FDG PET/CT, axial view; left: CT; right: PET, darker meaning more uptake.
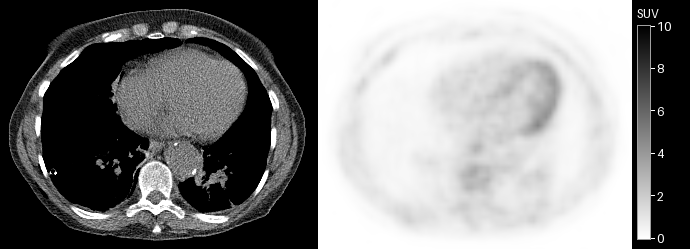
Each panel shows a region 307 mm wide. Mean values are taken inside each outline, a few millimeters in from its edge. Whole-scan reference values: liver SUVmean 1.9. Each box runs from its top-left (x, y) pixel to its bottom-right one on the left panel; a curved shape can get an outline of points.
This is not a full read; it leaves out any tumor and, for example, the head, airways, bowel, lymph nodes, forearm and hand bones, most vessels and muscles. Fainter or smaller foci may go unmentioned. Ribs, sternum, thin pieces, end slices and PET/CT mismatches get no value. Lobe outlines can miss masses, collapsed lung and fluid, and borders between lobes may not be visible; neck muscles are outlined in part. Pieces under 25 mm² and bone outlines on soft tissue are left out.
The slice passes through the chest.
The left lower lobe is at (179, 132) to (269, 212), SUVmean 0.6, well below the liver. The right lower lobe is at (44, 120) to (147, 210), SUVmean 0.6, well below the liver. Right middle lobe (42, 39) to (180, 142): SUVmean 0.3, well below the liver. Left upper lobe outline (196, 37) (215, 40) (232, 49) (257, 74) (270, 103) (269, 135) (264, 131) (260, 135) (238, 138) (225, 135) (247, 105) (247, 77) (220, 51) (191, 39): SUVmean 0.5, well below the liver. Myocardium outline (213, 60) (227, 60) (240, 69) (246, 83) (246, 99) (240, 115) (226, 130) (220, 135) (202, 138) (196, 131) (220, 123) (236, 101) (238, 83) (233, 74) (226, 67) (213, 68) (193, 90) (170, 99) (170, 96) (197, 69): SUVmean 2.8, above the liver. Left atrium (154, 112) to (193, 135): SUVmean 1.6, below the liver. Right atrium, (113, 69) to (163, 130), SUVmean 1.4, below the liver. The left ventricle is at (170, 68) to (237, 130), SUVmean 2.2, above the liver. Right ventricle, (144, 48) to (215, 96), SUVmean 1.4, below the liver. The aorta is at (167, 142) to (201, 178), SUVmean 1.6, below the liver. Left deep back muscles (161, 214) to (198, 230): SUVmean 1.0. Right deep back muscles (113, 213) to (152, 228): SUVmean 1.0. Sternum at (146, 32) to (162, 38). Vertebrae (parts of two levels) (127, 162) to (184, 218) and (153, 225) to (160, 232): SUVmean 2.6. Right ribs at (60, 51) to (78, 67) and (39, 82) to (49, 96) and (36, 117) to (39, 136) and (39, 156) to (47, 176) and (73, 208) to (109, 218). The left ribs are at (236, 49) to (257, 68) and (268, 92) to (278, 108) and (271, 129) to (275, 148) and (254, 171) to (267, 195) and (193, 214) to (224, 222).